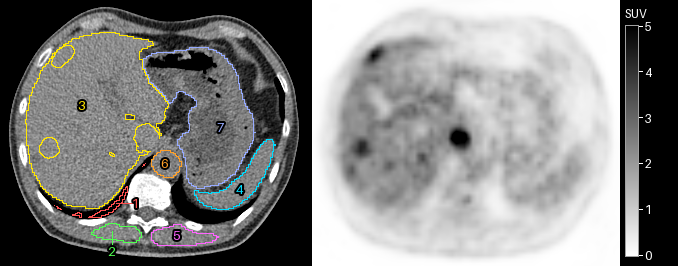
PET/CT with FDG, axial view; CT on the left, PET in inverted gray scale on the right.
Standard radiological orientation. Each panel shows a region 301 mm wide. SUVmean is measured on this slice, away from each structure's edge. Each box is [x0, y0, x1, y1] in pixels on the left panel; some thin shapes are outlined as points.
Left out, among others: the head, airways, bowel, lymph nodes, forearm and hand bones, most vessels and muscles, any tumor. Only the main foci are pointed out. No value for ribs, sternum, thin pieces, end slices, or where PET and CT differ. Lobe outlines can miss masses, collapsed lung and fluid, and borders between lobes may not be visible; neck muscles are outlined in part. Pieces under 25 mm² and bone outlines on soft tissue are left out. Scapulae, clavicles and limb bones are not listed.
Lower chest and upper abdomen.
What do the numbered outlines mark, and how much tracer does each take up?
1: lower lobe of the right lung
2: right paraspinal muscles, mean SUV 0.8
3: liver, mean SUV 2.1
4: spleen, mean SUV 1.7, below the liver
5: left paraspinal muscles, mean SUV 0.7
6: aorta, mean SUV 1.9, similar to the liver
7: stomach with its contents, mean SUV 1.3, below the liver
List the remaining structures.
Lower lobe of the left lung: outline 174,186 178,187 185,201 199,210 224,213 245,208 232,219 222,222 197,222 177,208 and [277, 83, 282, 106]
IVC: [137, 144, 142, 151]
Vertebra: [127, 175, 169, 210] and [127, 215, 166, 231]
Right ribs: [39, 47, 51, 65] and [20, 98, 25, 112] and [20, 143, 25, 163] and [37, 190, 51, 211] and [79, 219, 104, 225]
Left ribs: [277, 73, 287, 91] and [283, 119, 289, 134] and [270, 163, 278, 180] and [234, 207, 252, 225] and [186, 222, 201, 229]
There is increased uptake at [138, 129, 156, 146] and [59, 50, 67, 60] (highest among them: peak above the display maximum of SUV 5).